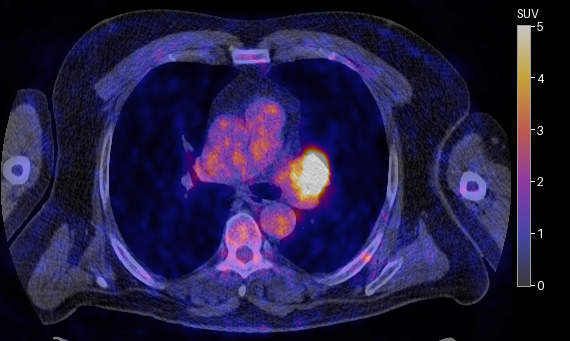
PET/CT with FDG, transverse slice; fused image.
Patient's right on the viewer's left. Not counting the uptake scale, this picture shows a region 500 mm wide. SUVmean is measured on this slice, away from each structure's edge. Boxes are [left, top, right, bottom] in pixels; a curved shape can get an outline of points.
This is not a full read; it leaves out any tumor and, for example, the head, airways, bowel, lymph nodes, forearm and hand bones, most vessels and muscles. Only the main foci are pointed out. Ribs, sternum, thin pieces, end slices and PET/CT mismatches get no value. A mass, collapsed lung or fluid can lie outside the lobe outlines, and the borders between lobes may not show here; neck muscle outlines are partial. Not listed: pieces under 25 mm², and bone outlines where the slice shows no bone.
Chest.
The left lower lobe is at [279, 208, 374, 270], SUVmean 0.7. Right lower lobe [144, 199, 228, 277]: SUVmean 0.5. Left upper lobe [269, 61, 387, 220]: SUVmean 0.5. The right upper lobe is at [109, 64, 236, 261], SUVmean 0.5. The aorta is at [209, 119, 248, 152] and [260, 202, 296, 238], SUVmean 2.1. The pulmonary artery is at [201, 93, 282, 181] and [274, 168, 308, 204], SUVmean 2.1. Left deep back muscles, [249, 272, 297, 301], SUVmean 0.7. Right deep back muscles [192, 273, 237, 303]: SUVmean 0.8. The left humerus is at [460, 171, 485, 199], SUVmean 1.1. Right humerus, [3, 156, 29, 183], SUVmean 0.8. Left scapula outline 399,258 402,262 397,270 373,292 367,294 366,287 390,262: SUVmean 0.8. The right scapula is at [97, 277, 106, 286]. Sternum at [231, 47, 269, 63]. Vertebrae (parts of two levels), [215, 211, 274, 277] and [240, 285, 245, 295], SUVmean 2.0. Right ribs: [100, 130, 111, 209] and outline 112,239 116,239 143,271 163,287 147,284 132,274 118,257. Left ribs at [335, 58, 353, 67] and [386, 151, 397, 207] and outline 377,236 379,241 370,257 353,275 333,284 318,281 334,275 362,255 and [264, 243, 268, 249].
There is a focus of increased uptake in the chest, left of the midline, next to the left upper lobe and the pulmonary artery (peak above SUV 5, the top of the scale), at [291, 148, 329, 199].